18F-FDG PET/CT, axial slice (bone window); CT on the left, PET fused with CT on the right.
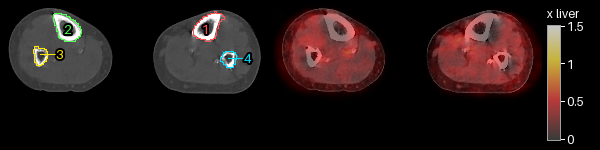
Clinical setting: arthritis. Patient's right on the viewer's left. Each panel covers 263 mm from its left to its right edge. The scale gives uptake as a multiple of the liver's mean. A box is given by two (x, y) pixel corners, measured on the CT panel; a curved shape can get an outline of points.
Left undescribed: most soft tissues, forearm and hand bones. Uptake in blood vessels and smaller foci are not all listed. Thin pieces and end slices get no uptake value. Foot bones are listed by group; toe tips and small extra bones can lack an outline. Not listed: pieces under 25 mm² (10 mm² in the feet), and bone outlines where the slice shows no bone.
The slice passes through the lower legs.
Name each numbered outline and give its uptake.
1: left tibia, mean uptake 0.2 times the liver's
2: right tibia, mean uptake 0.2 times the liver's
3: right fibula
4: left fibula